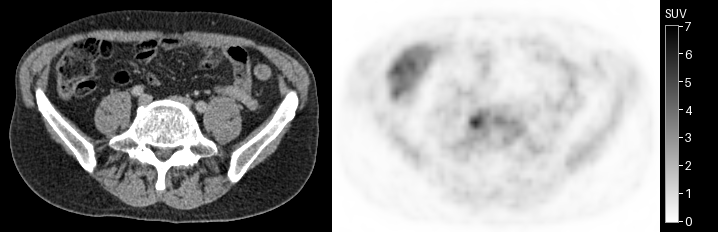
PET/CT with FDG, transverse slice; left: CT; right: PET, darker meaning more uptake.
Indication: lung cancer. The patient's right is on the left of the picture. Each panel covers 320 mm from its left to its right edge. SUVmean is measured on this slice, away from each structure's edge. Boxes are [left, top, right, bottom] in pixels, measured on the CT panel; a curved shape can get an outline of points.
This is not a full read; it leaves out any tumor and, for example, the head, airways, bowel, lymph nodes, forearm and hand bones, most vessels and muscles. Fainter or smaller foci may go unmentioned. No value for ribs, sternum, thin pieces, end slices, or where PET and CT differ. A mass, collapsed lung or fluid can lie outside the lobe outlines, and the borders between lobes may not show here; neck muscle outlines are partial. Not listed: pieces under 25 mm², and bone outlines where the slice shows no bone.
Lower abdomen, at the iliac crests.
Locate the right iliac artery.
At [132, 85, 143, 96].
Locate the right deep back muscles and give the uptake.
At [99, 160, 155, 204]; SUVmean 0.8.
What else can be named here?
Vertebra: [110, 100, 217, 188]; SUVmean 2.0 outside the focus
Left ilium: outline 290,91 297,94 294,116 261,148 240,178 232,182 229,169 233,152 272,121; SUVmean 1.5
Right psoas: [95, 92, 131, 131]; SUVmean 1.2
Right gluteus medius: [44, 123, 71, 154]
Left iliac artery: [196, 102, 206, 111]
Left deep back muscles: [169, 172, 223, 207]; SUVmean 0.9
Left psoas: [202, 97, 238, 139]; SUVmean 1.2
Left gluteus medius: [256, 140, 280, 164]
Right iliac vein: [138, 94, 149, 105]
Right ilium: outline 38,88 61,118 92,146 95,159 92,171 82,167 75,152 39,110 36,101; SUVmean 1.2
Left iliac vein: [173, 95, 191, 107]
Focal uptake in the spine, at [138, 116, 149, 127]: peak SUV 5.9 in this picture.
There is increased uptake outside the named organs at [61, 64, 71, 75] and [74, 61, 82, 69] (brightest of these: peak SUV 4.8 in this picture).